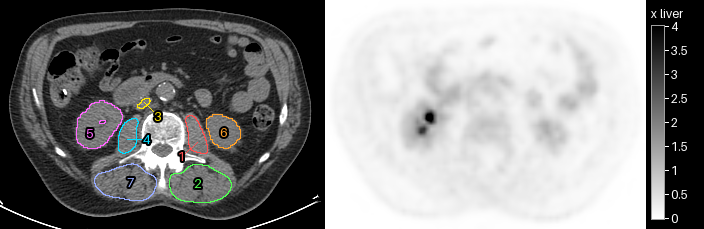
PET/CT with FDG, axial slice; left: CT; right: PET, darker meaning more uptake.
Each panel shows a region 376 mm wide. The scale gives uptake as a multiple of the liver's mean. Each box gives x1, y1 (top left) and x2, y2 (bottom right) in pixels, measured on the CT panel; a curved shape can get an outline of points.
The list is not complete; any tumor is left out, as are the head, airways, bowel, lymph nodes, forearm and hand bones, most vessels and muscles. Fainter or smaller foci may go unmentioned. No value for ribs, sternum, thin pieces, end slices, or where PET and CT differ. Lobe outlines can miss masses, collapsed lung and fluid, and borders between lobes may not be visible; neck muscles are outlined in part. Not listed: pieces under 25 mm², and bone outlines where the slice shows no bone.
Abdomen.
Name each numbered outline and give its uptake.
1: left psoas, mean uptake 0.2 times the liver's
2: left deep back muscles, mean uptake 0.3 times the liver's
3: inferior vena cava
4: right psoas, mean uptake 0.3 times the liver's
5: right kidney, mean uptake 1.4 times the liver's
6: left kidney, mean uptake 0.9 times the liver's
7: right deep back muscles, mean uptake 0.3 times the liver's
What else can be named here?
Aorta: x1=156 y1=82 x2=175 y2=101; mean uptake 0.7 times the liver's
Vertebrae (parts of two levels): outline 155,113 176,116 183,125 183,151 204,160 200,162 186,159 179,170 173,159 168,160 164,164 162,183 161,169 154,159 147,166 138,157 121,161 141,148 143,124 and x1=150 y1=160 x2=155 y2=167 and x1=169 y1=160 x2=175 y2=167; mean uptake 0.7 times the liver's
Right rib: x1=56 y1=148 x2=64 y2=156
Left rib: x1=259 y1=154 x2=268 y2=162
Increased uptake in or close to the right kidney lies at x1=92 y1=125 x2=102 y2=134 and x1=99 y1=110 x2=110 y2=124; highest among them: peak over 4 x liver, where the scale ends.